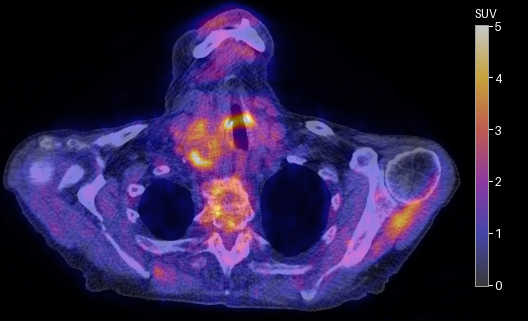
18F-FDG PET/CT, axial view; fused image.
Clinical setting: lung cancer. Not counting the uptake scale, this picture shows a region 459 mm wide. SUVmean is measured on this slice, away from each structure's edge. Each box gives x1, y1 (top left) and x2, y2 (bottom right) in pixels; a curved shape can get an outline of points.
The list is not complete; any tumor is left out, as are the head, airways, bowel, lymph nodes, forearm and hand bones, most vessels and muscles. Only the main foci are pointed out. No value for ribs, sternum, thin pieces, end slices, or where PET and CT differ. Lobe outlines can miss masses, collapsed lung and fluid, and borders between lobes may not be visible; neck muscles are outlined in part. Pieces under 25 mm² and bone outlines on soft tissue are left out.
The slice passes through the thoracic inlet.
[{"structure": "upper lobe of the left lung", "location": "x1=261 y1=165 x2=328 y2=253", "uptake": "mean SUV 0.4"}, {"structure": "upper lobe of the right lung", "location": "x1=140 y1=182 x2=191 y2=238", "uptake": "mean SUV 0.5"}, {"structure": "left lobe of the thyroid", "location": "x1=253 y1=126 x2=267 y2=150"}, {"structure": "left paraspinal muscles", "location": "x1=232 y1=265 x2=257 y2=290", "uptake": "mean SUV 0.8"}, {"structure": "right paraspinal muscles", "location": "x1=189 y1=257 x2=220 y2=289", "uptake": "mean SUV 0.9"}, {"structure": "left clavicle", "location": "x1=306 y1=121 x2=333 y2=136"}, {"structure": "right clavicle", "location": "outline 139,124 144,127 117,146 104,145 93,151 67,146 70,140 90,144", "uptake": "mean SUV 0.8"}, {"structure": "left humerus", "location": "x1=384 y1=148 x2=440 y2=203", "uptake": "mean SUV 0.7"}, {"structure": "right humerus", "location": "x1=28 y1=152 x2=56 y2=186", "uptake": "mean SUV 1.1"}, {"structure": "left scapula", "location": "outline 364,147 373,150 377,162 384,167 385,186 397,203 376,228 360,261 349,270 338,267 324,276 314,296 307,300 304,293 310,292 321,275 343,256 365,207 366,183 350,166 354,153", "uptake": "mean SUV 1.5"}, {"structure": "right scapula", "location": "outline 94,151 101,156 101,175 106,182 94,199 102,220 78,200 72,188 58,190 63,174 73,165 83,168 85,182 97,175 97,162 92,158 and outline 100,224 105,226 104,233 109,234 122,250 133,257 146,270 147,275 142,275 125,262 101,231 103,227 and x1=39 y1=137 x2=59 y2=153", "uptake": "mean SUV 1.1"}, {"structure": "vertebrae (parts of five levels)", "location": "x1=209 y1=177 x2=242 y2=190 and x1=208 y1=186 x2=248 y2=208 and x1=214 y1=211 x2=245 y2=228 and x1=192 y1=233 x2=250 y2=276 and x1=195 y1=259 x2=203 y2=264 and x1=249 y1=262 x2=262 y2=272", "uptake": "mean SUV 2.4"}, {"structure": "right ribs", "location": "x1=154 y1=166 x2=168 y2=175 and x1=129 y1=185 x2=143 y2=196 and x1=127 y1=209 x2=139 y2=222 and x1=195 y1=210 x2=206 y2=220 and x1=137 y1=231 x2=205 y2=253"}, {"structure": "left ribs", "location": "x1=288 y1=156 x2=305 y2=164 and x1=318 y1=168 x2=336 y2=181 and x1=332 y1=194 x2=337 y2=208 and x1=323 y1=226 x2=334 y2=242 and x1=255 y1=234 x2=265 y2=243 and x1=270 y1=265 x2=310 y2=273"}]
An area of increased uptake lies at the level of the chest, near the midline, covering x1=186 y1=112 x2=255 y2=168; peak above the display maximum of SUV 5. Focal uptake at the level of the lower neck or upper chest, right of the midline, next to the spine and a right rib, at x1=203 y1=205 x2=224 y2=224: SUV up to 4.2 here. Focal uptake in the left arm or shoulder, at x1=389 y1=202 x2=419 y2=236: SUV up to 4.1 here. A focus of increased uptake lies at the level of the lower neck or upper chest, near the midline, next to the spine, at x1=224 y1=223 x2=234 y2=231; SUV up to 3.7 here. There is a focus of increased uptake at the level of the lower neck or upper chest, near the midline, next to the spine (SUV up to 3.6 here), at x1=215 y1=180 x2=234 y2=188. Uptake next to a vertebra can come from degenerative change or muscle, though infection, inflammation or a tumor can look alike.